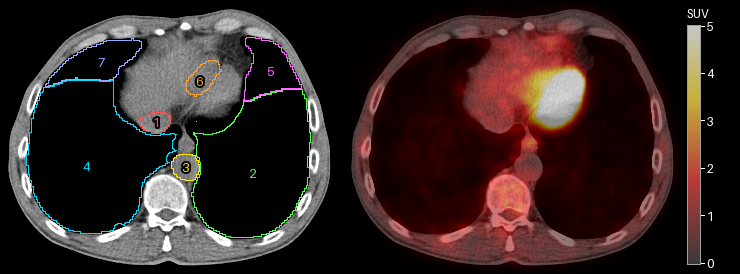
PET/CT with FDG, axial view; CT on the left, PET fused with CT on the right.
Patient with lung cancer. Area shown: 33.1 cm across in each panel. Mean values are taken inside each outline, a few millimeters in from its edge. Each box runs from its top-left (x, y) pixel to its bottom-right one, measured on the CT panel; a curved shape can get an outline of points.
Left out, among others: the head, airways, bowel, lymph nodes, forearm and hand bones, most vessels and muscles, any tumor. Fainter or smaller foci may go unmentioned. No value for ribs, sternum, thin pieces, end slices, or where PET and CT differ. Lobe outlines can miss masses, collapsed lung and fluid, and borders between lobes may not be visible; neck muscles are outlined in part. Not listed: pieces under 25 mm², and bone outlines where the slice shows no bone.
Level of the lung bases and upper abdomen.
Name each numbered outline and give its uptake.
1: inferior vena cava, SUVmean 1.2
2: left lower lobe, SUVmean 0.4
3: aorta, SUVmean 0.9
4: right lower lobe, SUVmean 0.4
5: left upper lobe, SUVmean 0.3
6: right ventricle
7: right middle lobe, SUVmean 0.3
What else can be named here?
Liver: (125, 43) to (198, 119); SUVmean 1.5
Myocardium: (203, 67) to (244, 114); peak above SUV 5, the top of the scale
Left deep back muscles: (173, 229) to (222, 257); SUVmean 0.7
Right deep back muscles: (113, 231) to (161, 254); SUVmean 0.7
Vertebrae (parts of two levels): (143, 175) to (189, 231) and (163, 237) to (170, 250); SUVmean 1.9
Right ribs: (28, 84) to (41, 113) and (19, 135) to (27, 156) and (22, 174) to (30, 196) and (45, 218) to (64, 236) and (97, 227) to (129, 242)
Left ribs: (308, 97) to (318, 130) and (310, 149) to (318, 171) and (297, 192) to (310, 216) and (260, 231) to (282, 243) and (208, 231) to (232, 245)